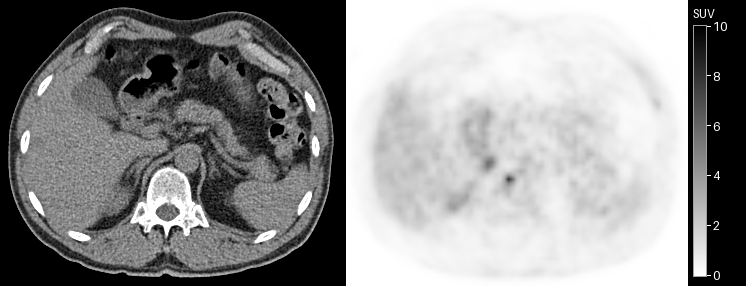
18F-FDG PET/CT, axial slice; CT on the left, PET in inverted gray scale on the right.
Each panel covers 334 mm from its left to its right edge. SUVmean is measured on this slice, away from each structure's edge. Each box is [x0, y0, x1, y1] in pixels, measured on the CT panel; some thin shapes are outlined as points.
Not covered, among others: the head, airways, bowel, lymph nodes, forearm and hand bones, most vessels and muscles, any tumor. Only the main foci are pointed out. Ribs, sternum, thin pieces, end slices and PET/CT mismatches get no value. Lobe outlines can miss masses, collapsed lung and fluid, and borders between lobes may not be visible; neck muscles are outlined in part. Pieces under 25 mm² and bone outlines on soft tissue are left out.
Abdominal level.
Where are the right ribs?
At [38, 76, 51, 94] and [21, 130, 28, 150] and [29, 191, 41, 212] and [131, 203, 145, 222] and [69, 232, 88, 240].
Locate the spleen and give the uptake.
At [233, 165, 308, 229]; mean SUV 1.6.
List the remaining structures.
Liver: [27, 56, 166, 229]; mean SUV 2.0
Aorta: [175, 145, 198, 170]; mean SUV 1.8
Vertebra: [141, 167, 196, 235]; mean SUV 2.1
Left ribs: [306, 91, 314, 109] and [312, 136, 319, 154] and [298, 191, 311, 212] and [192, 206, 208, 226] and [255, 230, 275, 241]
Left adrenal: [209, 156, 218, 175]
Left paraspinal muscles: [172, 232, 248, 264]; mean SUV 0.6
Right kidney: [106, 187, 131, 214]
Stomach with its contents: [119, 51, 180, 106] and [239, 88, 249, 100]; mean SUV 0.5
IVC: [143, 141, 166, 155]
Right paraspinal muscles: [90, 228, 160, 261]; mean SUV 0.5
Portal or splenic vein: [143, 124, 162, 137] and [209, 133, 234, 163]
Gallbladder: [72, 76, 117, 117]; mean SUV 0.9
Right adrenal: [127, 156, 151, 184]; no mean, as the focus overlaps it
Pancreas: outline 184,99 195,99 222,111 238,143 248,154 232,155 224,150 223,141 211,123 176,118 175,107 and [246, 156, 275, 180]; mean SUV 1.6
There is a focus of increased uptake in the right adrenal (SUV up to 5.5 here), at [138, 158, 147, 169].